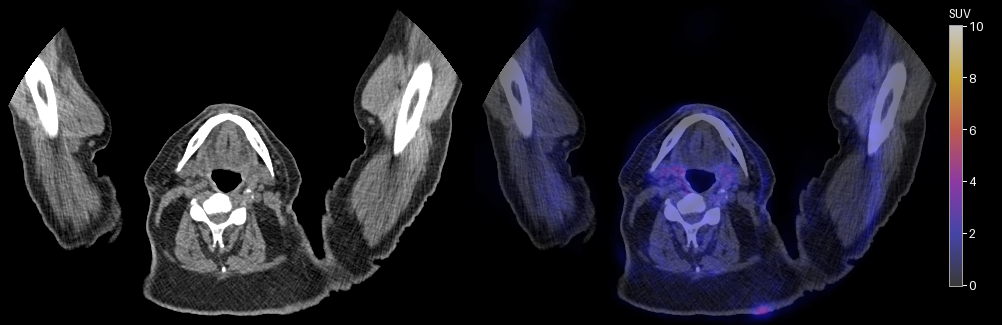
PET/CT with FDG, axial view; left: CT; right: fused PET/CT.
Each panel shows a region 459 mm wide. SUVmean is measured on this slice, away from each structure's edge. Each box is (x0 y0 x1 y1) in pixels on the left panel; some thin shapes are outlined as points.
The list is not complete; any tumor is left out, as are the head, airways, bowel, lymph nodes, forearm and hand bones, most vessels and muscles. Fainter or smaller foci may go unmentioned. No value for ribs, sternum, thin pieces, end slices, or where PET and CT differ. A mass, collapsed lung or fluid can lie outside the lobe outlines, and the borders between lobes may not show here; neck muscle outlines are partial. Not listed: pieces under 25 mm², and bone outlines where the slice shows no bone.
Level of the middle cervical spine.
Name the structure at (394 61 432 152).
Left humerus, SUVmean 1.0.
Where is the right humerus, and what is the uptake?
At (26 59 57 133); SUVmean 0.7.
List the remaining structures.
Cervical vertebrae (parts of two levels): (206 192 228 211) and (204 202 211 213) and (191 203 208 221) and (220 208 245 225) and (194 215 225 247)
A focus of increased uptake lies at the level of the middle of the neck, far left of the midline, at (282 307 294 314); peak SUV 3.6 in this picture.